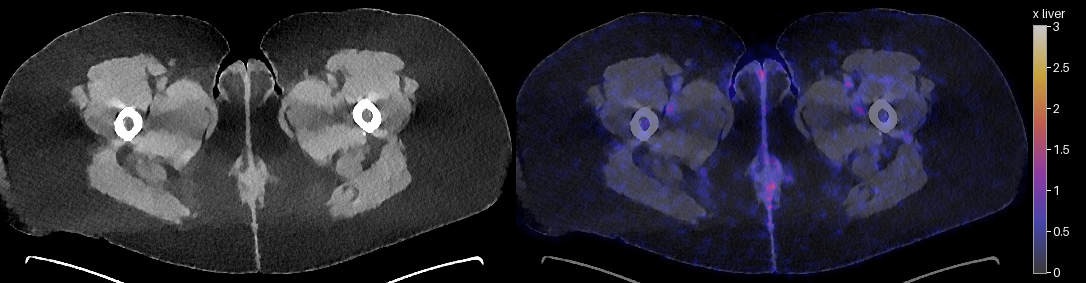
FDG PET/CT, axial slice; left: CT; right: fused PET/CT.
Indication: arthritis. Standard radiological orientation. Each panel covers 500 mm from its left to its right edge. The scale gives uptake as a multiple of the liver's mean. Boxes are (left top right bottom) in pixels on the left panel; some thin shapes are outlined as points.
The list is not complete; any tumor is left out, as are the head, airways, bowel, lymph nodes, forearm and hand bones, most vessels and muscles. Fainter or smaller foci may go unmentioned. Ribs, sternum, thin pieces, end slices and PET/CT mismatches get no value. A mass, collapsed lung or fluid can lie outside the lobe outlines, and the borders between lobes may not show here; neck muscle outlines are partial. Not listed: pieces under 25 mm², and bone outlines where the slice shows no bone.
Upper thighs.
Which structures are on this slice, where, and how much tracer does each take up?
| Structure | Location | Uptake |
|---|---|---|
| left gluteus maximus | (334 145 404 212) | mean uptake 0.2 times the liver's |
| right gluteus maximus | (94 156 185 218) | mean uptake 0.2 times the liver's |
| left femur | (353 97 381 132) | mean uptake 0.3 times the liver's |
| right femur | (113 106 142 140) | mean uptake 0.3 times the liver's |